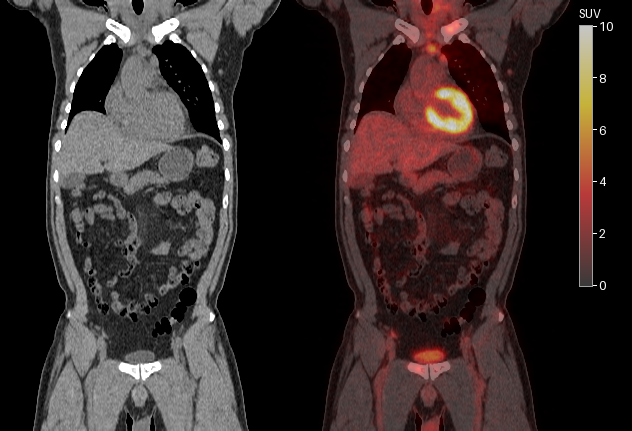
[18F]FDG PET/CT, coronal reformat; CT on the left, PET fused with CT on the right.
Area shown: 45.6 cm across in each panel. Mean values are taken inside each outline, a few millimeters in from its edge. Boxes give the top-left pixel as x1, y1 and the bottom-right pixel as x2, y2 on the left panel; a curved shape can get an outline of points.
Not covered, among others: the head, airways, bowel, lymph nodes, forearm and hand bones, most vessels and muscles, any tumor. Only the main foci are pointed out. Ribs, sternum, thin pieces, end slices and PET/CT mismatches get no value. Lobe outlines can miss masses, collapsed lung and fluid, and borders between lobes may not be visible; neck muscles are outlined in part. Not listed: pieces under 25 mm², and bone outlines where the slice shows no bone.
The plane lies in the front part of the trunk.
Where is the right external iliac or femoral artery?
At x1=98 y1=335 x2=103 y2=348.
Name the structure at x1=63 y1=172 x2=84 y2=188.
Gallbladder, mean SUV 1.7.
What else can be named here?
Upper lobe of the left lung: x1=153 y1=41 x2=213 y2=125; mean SUV 1.2
Left ventricle: x1=139 y1=96 x2=178 y2=134; mean SUV 6.1
Left lobe of the thyroid: x1=139 y1=2 x2=147 y2=21; no mean, as the focus overlaps it
Right ribs: x1=104 y1=36 x2=114 y2=44 and x1=90 y1=54 x2=93 y2=59 and x1=78 y1=67 x2=81 y2=76 and x1=70 y1=82 x2=73 y2=93 and x1=65 y1=103 x2=70 y2=111 and x1=61 y1=120 x2=66 y2=128 and x1=55 y1=141 x2=59 y2=149 and x1=54 y1=171 x2=56 y2=179 and x1=55 y1=195 x2=58 y2=198
Aorta: x1=120 y1=56 x2=142 y2=100; mean SUV 1.9
Left ribs: x1=169 y1=34 x2=180 y2=42 and x1=191 y1=51 x2=195 y2=57 and x1=201 y1=64 x2=206 y2=72 and x1=209 y1=81 x2=213 y2=89 and x1=214 y1=103 x2=218 y2=111 and x1=217 y1=120 x2=222 y2=128 and x1=223 y1=139 x2=227 y2=149 and x1=225 y1=169 x2=228 y2=179 and x1=223 y1=195 x2=227 y2=205
Left pubis: x1=141 y1=362 x2=160 y2=379; mean SUV 1.7
Pulmonary artery: x1=141 y1=69 x2=153 y2=85; mean SUV 1.9
Left external iliac or femoral vein: x1=172 y1=343 x2=178 y2=361
Lower lobe of the left lung: x1=194 y1=109 x2=220 y2=141; mean SUV 0.4
Upper lobe of the right lung: x1=76 y1=43 x2=120 y2=85; mean SUV 0.5
Right atrium: x1=104 y1=82 x2=129 y2=121; mean SUV 1.8
Left external iliac or femoral artery: x1=175 y1=335 x2=180 y2=346
Bladder: x1=125 y1=350 x2=153 y2=363; SUV up to 5.1 here
Right iliopsoas muscle: x1=71 y1=322 x2=98 y2=374; mean SUV 0.7
Right ventricle: x1=120 y1=105 x2=154 y2=138; mean SUV 2.8
Left iliopsoas muscle: x1=182 y1=315 x2=206 y2=378; mean SUV 0.7
Heart muscle: outline 153,90 173,92 180,101 183,117 185,118 185,130 177,140 155,138 147,130 141,119 139,107 147,112 152,125 159,133 174,135 179,128 179,116 173,99 170,96 151,98 149,94; mean SUV 7.7
Right external iliac or femoral vein: x1=100 y1=343 x2=105 y2=361
Liver: x1=59 y1=111 x2=170 y2=185; mean SUV 2.4
Right lobe of the thyroid: x1=128 y1=6 x2=138 y2=21
Left clavicle: x1=152 y1=19 x2=177 y2=40; mean SUV 2.2 away from the focus
Right pubis: x1=119 y1=364 x2=138 y2=378; mean SUV 2.7
Stomach with its contents: x1=158 y1=146 x2=193 y2=181 and x1=109 y1=172 x2=126 y2=185; mean SUV 1.4
Middle lobe of the right lung: x1=69 y1=84 x2=108 y2=115; mean SUV 0.7
Right clavicle: x1=106 y1=19 x2=129 y2=42; mean SUV 1.4
Pancreas: x1=123 y1=169 x2=167 y2=194; mean SUV 2.0
There is a focus of increased uptake in the chest, near the midline (SUV up to 5.6 here), at x1=137 y1=43 x2=149 y2=53. Focal uptake at the edge of the left lobe of the thyroid, at x1=142 y1=0 x2=160 y2=14: SUV up to 4.6 here. Focal uptake in the left clavicle, at x1=158 y1=26 x2=163 y2=31: SUV up to 4.6 here. There is a focus of increased uptake in the chest, near the midline (SUV up to 4.3 here), at x1=137 y1=32 x2=143 y2=36. Focal uptake in the chest, left of the midline, next to the upper lobe of the left lung, at x1=150 y1=52 x2=156 y2=61: SUV up to 4.0 here. A focus of increased uptake lies at the edge of the left lobe of the thyroid, at x1=142 y1=17 x2=145 y2=20; SUV up to 3.4 here.